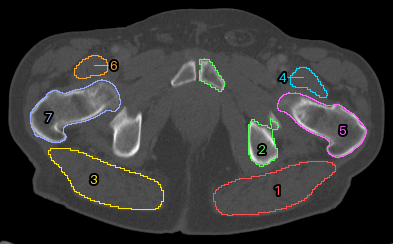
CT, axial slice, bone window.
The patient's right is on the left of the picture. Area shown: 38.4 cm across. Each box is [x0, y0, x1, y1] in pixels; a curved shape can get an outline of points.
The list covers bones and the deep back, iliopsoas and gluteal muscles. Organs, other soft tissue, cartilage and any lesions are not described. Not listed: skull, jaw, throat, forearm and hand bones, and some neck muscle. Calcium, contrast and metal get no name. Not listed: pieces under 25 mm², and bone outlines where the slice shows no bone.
The slice passes through the pelvis.
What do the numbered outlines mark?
1: left gluteus maximus
2: left hip bone
3: right gluteus maximus
4: left iliopsoas
5: left femur
6: right iliopsoas
7: right femur
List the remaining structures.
Right ischium: [110, 112, 141, 158]
Right pubic bone: [170, 59, 195, 87]